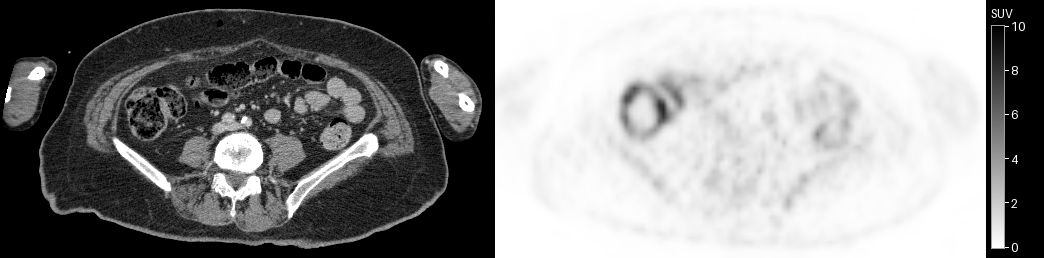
[18F]FDG PET/CT, axial view; CT on the left, PET in inverted gray scale on the right.
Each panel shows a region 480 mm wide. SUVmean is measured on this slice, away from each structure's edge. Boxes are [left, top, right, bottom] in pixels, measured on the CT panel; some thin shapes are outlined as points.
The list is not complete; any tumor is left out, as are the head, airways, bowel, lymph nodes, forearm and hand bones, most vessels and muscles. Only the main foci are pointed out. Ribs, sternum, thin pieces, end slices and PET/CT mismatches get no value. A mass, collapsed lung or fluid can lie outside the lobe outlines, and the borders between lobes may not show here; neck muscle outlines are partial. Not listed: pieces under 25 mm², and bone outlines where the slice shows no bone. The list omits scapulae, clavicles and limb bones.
Lower abdomen, at the iliac crests.
On this slice:
Left iliac artery: [241, 116, 251, 126]
Right iliac artery: [221, 113, 234, 123]
Left iliac vein: [228, 123, 240, 129]
Right iliac vein: [212, 123, 227, 134]
Left deep back muscles: [241, 195, 282, 229]; SUVmean about 0.7
Right deep back muscles: [174, 184, 227, 223]; SUVmean about 0.7
Left gluteus medius: outline 358,158 365,164 359,174 311,197 312,190 328,176; SUVmean about 0.7
Left psoas: [269, 135, 302, 169]; SUVmean about 1.0
Right psoas: [180, 136, 210, 166]; SUVmean about 0.8
Left hip bone: outline 366,133 376,136 377,148 370,155 358,155 326,175 308,190 289,217 286,201 298,183 350,149; SUVmean about 1.6
Right hip bone: outline 112,138 117,138 162,173 170,184 170,191 164,191 121,155; SUVmean about 1.6
Vertebrae (parts of two levels): [214, 135, 262, 171] and [211, 173, 223, 188] and [248, 176, 260, 192] and outline 221,181 225,181 234,192 250,183 256,192 253,194 251,192 243,199 237,199 232,215 231,196 221,195 215,189; SUVmean about 1.3
There is also increased uptake at [158, 93, 176, 126] and [127, 85, 150, 127] (brightest of these: peak SUV 8.5 in this picture), outside the named organs. Uptake is also increased at [167, 83, 187, 106] (peak SUV 5.8 in this picture).